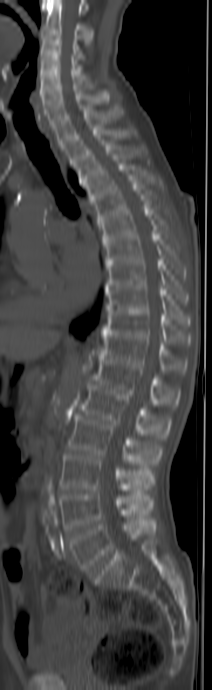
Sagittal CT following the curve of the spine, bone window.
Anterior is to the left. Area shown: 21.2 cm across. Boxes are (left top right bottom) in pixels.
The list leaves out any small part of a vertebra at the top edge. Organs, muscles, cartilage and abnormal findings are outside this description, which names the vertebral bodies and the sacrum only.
Vertebral bodies, top to bottom:
C2: (41 0 61 34) (only partly shown)
C3: (41 35 61 54)
C4: (41 55 60 74)
C5: (41 70 60 89)
C6: (42 90 62 104)
C7: (48 105 66 121)
T1: (55 120 75 140)
T2: (66 140 87 160)
T3: (76 155 97 179)
T4: (86 173 114 196)
T5: (95 190 124 215)
T6: (102 214 135 235)
T7: (105 235 142 259)
T8: (108 260 145 279)
T9: (109 289 148 309)
T10: (109 310 148 334)
T11: (105 340 147 364)
T12: (98 365 138 390)
L1: (84 390 128 419)
L2: (70 420 113 454)
L3: (62 460 100 484)
L4: (60 495 101 524)
L5: (70 525 111 566)
Sacrum and coccyx: (95 540 190 674)